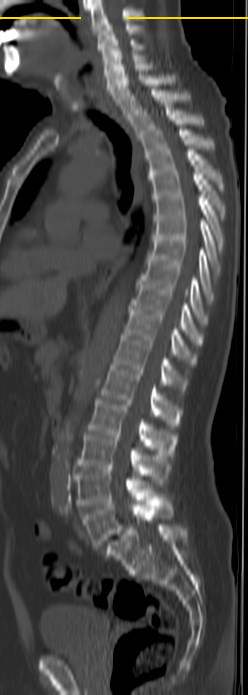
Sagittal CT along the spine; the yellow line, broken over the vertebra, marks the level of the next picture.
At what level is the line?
The line crosses the C2 vertebral body.
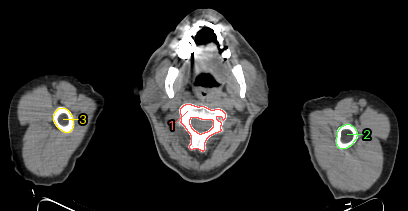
Axial CT, soft-tissue window.
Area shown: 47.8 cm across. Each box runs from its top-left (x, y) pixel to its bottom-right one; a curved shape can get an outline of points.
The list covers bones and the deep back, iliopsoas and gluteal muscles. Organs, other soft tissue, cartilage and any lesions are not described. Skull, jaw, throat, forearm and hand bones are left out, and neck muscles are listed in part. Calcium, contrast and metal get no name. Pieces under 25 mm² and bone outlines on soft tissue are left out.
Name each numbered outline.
1: C2 vertebra
2: left humerus
3: right humerus